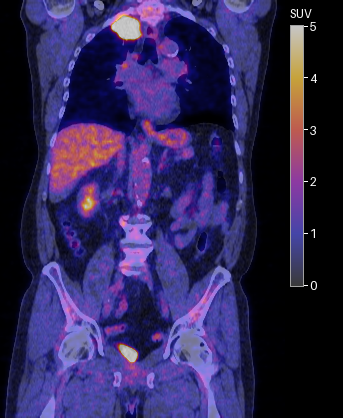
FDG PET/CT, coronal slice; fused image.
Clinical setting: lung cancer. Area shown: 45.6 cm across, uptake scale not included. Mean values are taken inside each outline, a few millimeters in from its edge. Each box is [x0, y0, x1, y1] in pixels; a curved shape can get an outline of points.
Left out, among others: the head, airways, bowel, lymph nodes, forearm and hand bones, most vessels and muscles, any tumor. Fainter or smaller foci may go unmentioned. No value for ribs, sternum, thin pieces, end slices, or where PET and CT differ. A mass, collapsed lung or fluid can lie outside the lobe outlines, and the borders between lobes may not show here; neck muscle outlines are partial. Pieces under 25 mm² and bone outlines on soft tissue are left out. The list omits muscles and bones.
The plane lies in the middle of the trunk.
Outlined structures:
Left adrenal: [157, 156, 167, 171]
Right adrenal: [114, 161, 116, 164]
Bladder: [123, 349, 130, 355]
Right kidney: [76, 182, 98, 216]; mean SUV 2.9
Liver: [49, 124, 123, 201]; mean SUV 2.6
Lower lobe of the left lung: [156, 88, 233, 130]; mean SUV 0.2
Lower lobe of the right lung: [59, 84, 134, 134]; mean SUV 0.5
Middle lobe of the right lung: [70, 75, 122, 95]; mean SUV 0.5
Upper lobe of the left lung: [164, 17, 229, 102]; mean SUV 0.5
Upper lobe of the right lung: [71, 28, 134, 76]; mean SUV 0.5
Pancreas: [180, 148, 192, 158]; mean SUV 1.9
Stomach with its contents: [152, 129, 191, 147]; mean SUV 2.2
Left atrium: [129, 81, 172, 117]; mean SUV 1.4
Aorta: [132, 144, 151, 200] and [161, 41, 177, 53]; mean SUV 1.6
Left iliac artery: [160, 292, 164, 301]
Right iliac artery: [104, 287, 114, 303]
Left iliac vein: [139, 270, 151, 284] and [162, 302, 168, 316]; mean SUV 1.6
Right iliac vein: [103, 292, 114, 316] and [114, 270, 121, 290]; mean SUV 1.5
IVC: [117, 144, 125, 171]
Portal or splenic vein: [175, 156, 179, 158]
Pulmonary artery: [117, 62, 149, 80] and [162, 60, 183, 74]; mean SUV 1.4
On PET there is increased uptake at [83, 197, 91, 209], in or next to the right kidney (peak above the display maximum of SUV 5).
A focus of increased uptake lies in the chest, right of the midline, next to a right rib and the upper lobe of the right lung, at [111, 15, 140, 38]; peak above the display maximum of SUV 5.